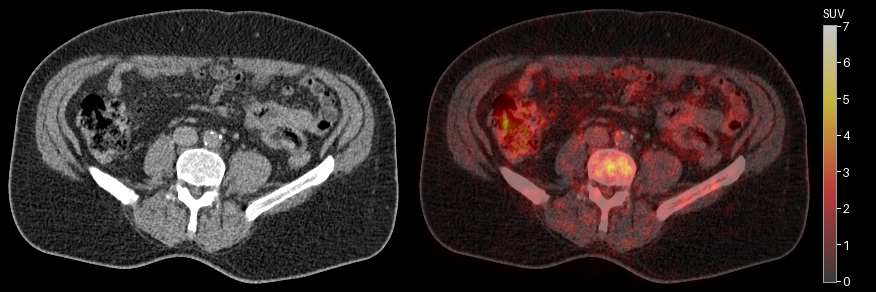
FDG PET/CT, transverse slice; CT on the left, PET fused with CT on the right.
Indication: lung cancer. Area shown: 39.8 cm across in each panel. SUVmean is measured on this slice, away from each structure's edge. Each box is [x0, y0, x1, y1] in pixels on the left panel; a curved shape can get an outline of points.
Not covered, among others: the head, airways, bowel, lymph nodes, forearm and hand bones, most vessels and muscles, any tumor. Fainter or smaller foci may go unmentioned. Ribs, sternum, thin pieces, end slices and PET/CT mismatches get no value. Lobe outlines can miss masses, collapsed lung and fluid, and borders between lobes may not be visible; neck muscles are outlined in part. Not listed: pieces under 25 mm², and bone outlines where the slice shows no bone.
Level of the iliac crests.
[{"structure": "aorta", "location": "[206, 132, 220, 145]"}, {"structure": "inferior vena cava", "location": "[173, 126, 197, 145]", "uptake": "SUVmean 1.4"}, {"structure": "left deep back muscles", "location": "[198, 207, 246, 249]", "uptake": "SUVmean 0.8"}, {"structure": "right deep back muscles", "location": "[135, 197, 187, 242]", "uptake": "SUVmean 0.9"}, {"structure": "left gluteus medius", "location": "[274, 192, 312, 213]"}, {"structure": "left psoas", "location": "[230, 151, 268, 190]", "uptake": "SUVmean 1.0"}, {"structure": "right psoas", "location": "[144, 137, 174, 178]", "uptake": "SUVmean 0.9"}, {"structure": "left ilium", "location": "outline 327,156 334,159 334,165 325,180 289,195 259,212 249,222 247,220 246,209 250,204 299,179 319,166", "uptake": "SUVmean 1.6"}, {"structure": "right ilium", "location": "outline 89,166 117,179 137,195 137,200 121,202 99,185 90,174", "uptake": "SUVmean 1.0"}, {"structure": "vertebra", "location": "[176, 149, 225, 185] and outline 178,187 188,190 193,199 202,198 206,193 211,195 211,203 199,206 195,212 194,231 189,229 190,209 179,200", "uptake": "SUVmean 3.0"}]